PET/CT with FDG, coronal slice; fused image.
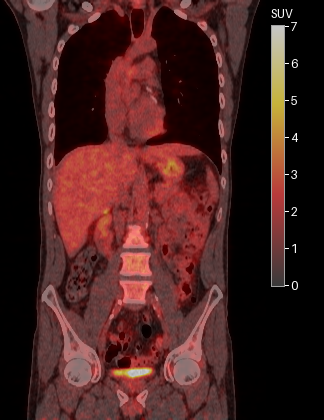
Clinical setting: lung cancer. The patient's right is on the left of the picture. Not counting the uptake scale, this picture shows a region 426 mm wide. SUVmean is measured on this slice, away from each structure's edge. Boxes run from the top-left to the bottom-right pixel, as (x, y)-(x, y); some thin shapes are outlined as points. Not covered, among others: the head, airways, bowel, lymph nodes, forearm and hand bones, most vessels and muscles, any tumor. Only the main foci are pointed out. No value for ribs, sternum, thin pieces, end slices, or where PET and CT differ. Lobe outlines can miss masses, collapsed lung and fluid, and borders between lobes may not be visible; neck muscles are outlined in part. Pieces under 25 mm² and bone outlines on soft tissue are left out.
The plane lies in the middle of the trunk.
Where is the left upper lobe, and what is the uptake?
At (151, 7)-(218, 125); SUVmean about 0.4, well below the liver.
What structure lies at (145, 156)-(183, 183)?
Stomach, SUVmean about 3.0, above the liver.
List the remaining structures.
Left lower lobe: outline (205, 112) (217, 114) (220, 171) (211, 156) (191, 143) (184, 143) (183, 141) (147, 143) (153, 137) (158, 139) (167, 132) (165, 124) (177, 126) (194, 114) (204, 114); SUVmean about 0.4, well below the liver
Left gluteus medius: (212, 302)-(224, 361); SUVmean about 0.7
Aorta: (134, 178)-(148, 226) and (128, 39)-(155, 61) and (120, 69)-(139, 100); SUVmean about 1.9, below the liver
Left gluteus minimus: (203, 315)-(216, 366); SUVmean about 0.8
Right femur: (64, 358)-(91, 385); SUVmean about 0.7
Right pubic bone: (117, 390)-(127, 406)
Vertebrae (parts of three levels): (123, 225)-(147, 246) and (120, 253)-(150, 275) and (120, 281)-(150, 303); SUVmean about 2.7
Pancreas: (155, 184)-(178, 203); SUVmean about 2.1, below the liver
Left iliopsoas: outline (155, 257) (169, 277) (178, 304) (178, 310) (182, 317) (188, 314) (204, 294) (207, 294) (206, 303) (199, 318) (184, 337) (183, 342) (172, 348) (168, 344) (165, 322) (154, 288) (153, 259) and (187, 379)-(206, 410); SUVmean about 0.8
Left ribs: (174, 11)-(185, 18) and (198, 22)-(206, 29) and (210, 36)-(216, 46) and (215, 52)-(220, 66) and (218, 75)-(223, 85) and (219, 94)-(223, 108) and (218, 120)-(223, 136) and (221, 150)-(225, 162) and (221, 176)-(224, 186) and (217, 208)-(221, 220)
Pulmonary artery: (128, 60)-(153, 78); SUVmean about 1.8, below the liver
Right humerus: (27, 0)-(53, 10); SUVmean about 0.5
Right gluteus minimus: (49, 311)-(61, 366); SUVmean about 0.7
Right upper lobe: (57, 11)-(130, 80); SUVmean about 0.5, well below the liver
Left iliac artery: outline (151, 294) (155, 294) (158, 300) (161, 318) (164, 322) (164, 331) (160, 319) (153, 308) (153, 304) (151, 303)
Right gluteus medius: (38, 306)-(50, 366); SUVmean about 0.7
Liver: outline (106, 142) (110, 142) (115, 148) (126, 148) (128, 146) (138, 150) (144, 146) (157, 146) (158, 144) (185, 144) (186, 146) (191, 146) (194, 153) (161, 156) (160, 158) (146, 155) (145, 153) (137, 155) (136, 170) (129, 185) (123, 179) (117, 180) (113, 187) (113, 201) (110, 207) (105, 213) (92, 219) (87, 225) (86, 239) (83, 245) (73, 256) (68, 256) (57, 226) (53, 203) (54, 171) (60, 159) (77, 146) (105, 144); SUVmean about 2.5
Left pubic bone: (137, 390)-(147, 406)
Myocardium: outline (156, 105) (164, 109) (164, 130) (152, 138) (146, 138) (145, 140) (137, 138) (131, 132) (131, 122) (133, 120) (136, 130) (140, 133) (152, 133) (158, 125) (158, 114) (154, 108); SUVmean about 1.8, below the liver
Left atrium: (130, 94)-(153, 119); SUVmean about 1.8, below the liver
Right atrium: (102, 90)-(125, 130); SUVmean about 1.6, below the liver
Left iliac vein: (145, 292)-(150, 303)
Right ribs: (88, 13)-(99, 21) and (68, 26)-(77, 33) and (57, 41)-(63, 50) and (53, 58)-(58, 68) and (52, 79)-(56, 93) and (48, 103)-(53, 115) and (48, 124)-(53, 140) and (46, 154)-(52, 168) and (47, 178)-(51, 190) and (48, 202)-(51, 213)
Spleen: (206, 167)-(218, 200); SUVmean about 1.6, below the liver
Left ventricle: (134, 109)-(157, 132); SUVmean about 1.6, below the liver
Right ilium and acetabulum: outline (48, 285) (53, 287) (56, 303) (75, 335) (95, 352) (101, 371) (101, 376) (98, 380) (92, 381) (90, 371) (84, 363) (66, 361) (63, 351) (64, 336) (62, 326) (52, 307) (47, 305) (44, 299) (41, 301) (41, 294); SUVmean about 1.1
Left femur: (173, 358)-(199, 385); SUVmean about 0.7
Right iliopsoas: outline (110, 253) (114, 253) (117, 259) (116, 288) (108, 314) (101, 324) (96, 340) (93, 346) (88, 346) (77, 335) (73, 326) (64, 316) (59, 302) (79, 317) (83, 317) (88, 305) (92, 285) (96, 277) (104, 271) (107, 257) and (59, 386)-(76, 408); SUVmean about 0.8
Urinary bladder: (109, 367)-(154, 380); peak over SUV 7, where the scale ends
Right iliac artery: outline (118, 300) (120, 300) (120, 308) (117, 311) (117, 314) (111, 319) (108, 327) (105, 330) (105, 333) (102, 335) (104, 324) (109, 320) (109, 315) (111, 314) (112, 309)
Right middle lobe: (96, 75)-(105, 96) and (90, 107)-(93, 111) and (77, 120)-(81, 126)
Right external iliac vein: (98, 336)-(105, 351)
Right clavicle: (83, 2)-(91, 10)
Right lower lobe: (55, 77)-(105, 162); SUVmean about 0.4, well below the liver
Left ilium and acetabulum: outline (212, 285) (216, 285) (221, 292) (221, 297) (211, 307) (202, 326) (199, 339) (199, 359) (192, 359) (191, 357) (190, 359) (182, 359) (174, 367) (173, 372) (172, 368) (169, 371) (172, 380) (165, 380) (163, 374) (165, 358) (167, 354) (181, 345) (190, 335) (206, 306); SUVmean about 1.2
Right iliac vein: (115, 289)-(122, 299)
Left clavicle: (181, 0)-(189, 6)
Left external iliac vein: (163, 334)-(167, 348)
Inferior vena cava: (113, 180)-(127, 205) and (109, 129)-(126, 147) and (116, 212)-(123, 237); SUVmean about 1.9, below the liver